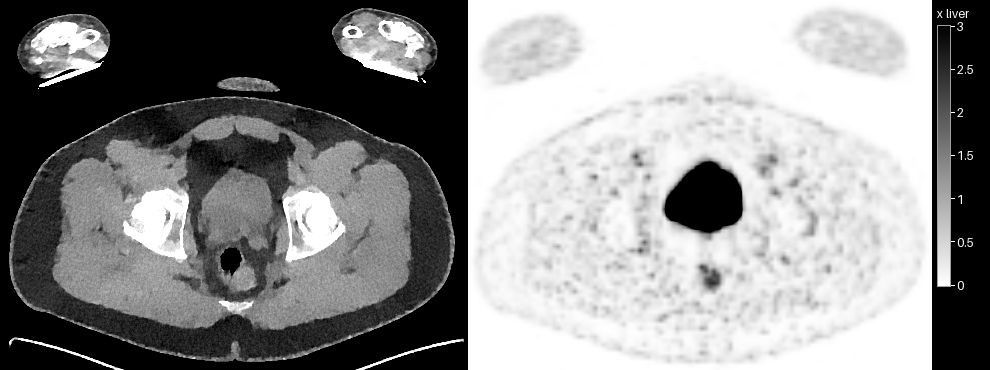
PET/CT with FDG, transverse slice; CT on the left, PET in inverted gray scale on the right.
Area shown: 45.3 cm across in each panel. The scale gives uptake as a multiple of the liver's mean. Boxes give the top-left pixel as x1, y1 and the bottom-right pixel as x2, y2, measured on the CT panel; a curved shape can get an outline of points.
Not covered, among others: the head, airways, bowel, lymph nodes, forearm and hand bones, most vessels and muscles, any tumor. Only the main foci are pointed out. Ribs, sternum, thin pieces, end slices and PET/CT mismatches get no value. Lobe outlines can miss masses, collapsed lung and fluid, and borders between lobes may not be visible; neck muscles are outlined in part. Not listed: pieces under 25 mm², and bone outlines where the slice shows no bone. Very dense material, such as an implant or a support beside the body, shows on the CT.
Pelvic level.
| Structure | Location | Uptake |
|---|---|---|
| urinary bladder | x1=202 y1=169 x2=271 y2=231 | peak above 3 times the liver's mean, the top of the scale |
| left external iliac or femoral artery | x1=299 y1=153 x2=311 y2=166 | - |
| right external iliac or femoral artery | x1=162 y1=155 x2=174 y2=164 | - |
| left external iliac or femoral vein | x1=288 y1=164 x2=300 y2=180 | - |
| right external iliac or femoral vein | x1=172 y1=161 x2=186 y2=178 | - |
| left gluteus maximus | x1=253 y1=248 x2=406 y2=326 | mean uptake 0.3 times the liver's |
| right gluteus maximus | x1=59 y1=241 x2=215 y2=326 | mean uptake 0.3 times the liver's |
| left gluteus medius | x1=339 y1=185 x2=403 y2=271 | mean uptake 0.3 times the liver's |
| right gluteus medius | x1=62 y1=182 x2=120 y2=266 | mean uptake 0.3 times the liver's |
| left gluteus minimus | outline 362,187 366,220 360,237 348,250 332,255 333,248 350,226 356,193 | mean uptake 0.2 times the liver's |
| right gluteus minimus | outline 108,211 114,211 124,234 144,250 122,246 108,234 102,224 | mean uptake 0.3 times the liver's |
| left iliopsoas | x1=298 y1=148 x2=351 y2=189 | mean uptake 0.3 times the liver's |
| right iliopsoas | x1=122 y1=148 x2=175 y2=186 | mean uptake 0.3 times the liver's |
| left ilium and acetabulum | x1=283 y1=190 x2=344 y2=262 | mean uptake 0.4 times the liver's |
| right ilium and acetabulum | x1=128 y1=187 x2=189 y2=259 | mean uptake 0.5 times the liver's |
| coccyx or lowest sacrum | x1=222 y1=301 x2=248 y2=312 | - |
| left femur | x1=305 y1=203 x2=341 y2=236 | mean uptake 0.1 times the liver's |
| right femur | x1=128 y1=198 x2=167 y2=234 | mean uptake 0.1 times the liver's |
Further areas of uptake in the abdomen or pelvis: x1=239 y1=271 x2=249 y2=285; peak uptake 2.5 times the liver's mean.